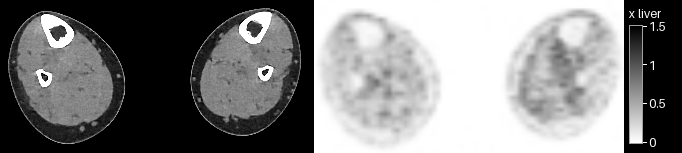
[18F]FDG PET/CT, axial view; left: CT; right: PET, darker meaning more uptake.
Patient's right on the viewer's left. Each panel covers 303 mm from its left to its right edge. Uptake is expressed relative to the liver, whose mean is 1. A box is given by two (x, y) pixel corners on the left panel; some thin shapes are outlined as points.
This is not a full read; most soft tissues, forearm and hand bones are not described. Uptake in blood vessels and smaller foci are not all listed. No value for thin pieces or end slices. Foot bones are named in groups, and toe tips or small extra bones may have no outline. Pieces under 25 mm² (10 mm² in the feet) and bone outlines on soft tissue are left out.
The slice passes through the lower legs.
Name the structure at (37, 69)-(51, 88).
Right fibula.
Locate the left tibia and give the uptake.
At (239, 10)-(271, 43); mean uptake 0.1 times the liver's.
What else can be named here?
Right tibia: (41, 13)-(74, 48); mean uptake 0.1 times the liver's
Left fibula: (258, 64)-(272, 81)